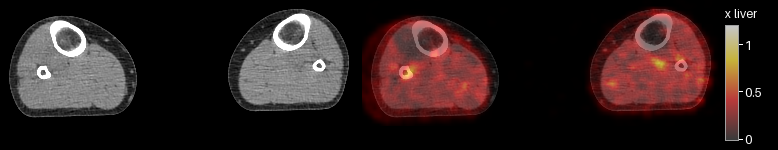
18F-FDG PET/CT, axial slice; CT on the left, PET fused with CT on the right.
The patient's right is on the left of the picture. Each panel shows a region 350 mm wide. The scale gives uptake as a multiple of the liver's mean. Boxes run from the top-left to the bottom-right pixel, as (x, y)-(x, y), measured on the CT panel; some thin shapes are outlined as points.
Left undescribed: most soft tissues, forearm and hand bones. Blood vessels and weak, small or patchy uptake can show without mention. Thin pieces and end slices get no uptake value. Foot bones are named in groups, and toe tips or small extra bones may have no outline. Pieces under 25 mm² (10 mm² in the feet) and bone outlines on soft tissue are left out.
The slice passes through the lower legs.
| Structure | Location | Uptake |
|---|---|---|
| left fibula | (313, 59)-(324, 71) | - |
| right fibula | (37, 66)-(50, 79) | - |
| left tibia | (273, 13)-(310, 50) | mean uptake 0.1 times the liver's |
| right tibia | (50, 20)-(85, 57) | mean uptake 0.2 times the liver's |